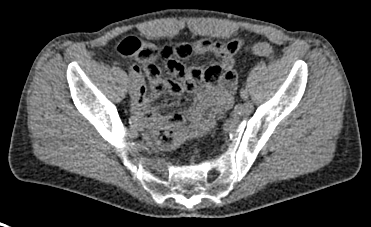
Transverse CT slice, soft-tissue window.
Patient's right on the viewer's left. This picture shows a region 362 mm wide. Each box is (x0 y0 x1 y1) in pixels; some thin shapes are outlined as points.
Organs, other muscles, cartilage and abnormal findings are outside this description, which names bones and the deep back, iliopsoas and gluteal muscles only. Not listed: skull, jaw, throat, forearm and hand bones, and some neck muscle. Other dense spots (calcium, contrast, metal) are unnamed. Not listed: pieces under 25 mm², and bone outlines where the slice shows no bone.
Pelvis.
Structures:
Left ilium: outline 297,60 306,63 303,95 295,107 276,123 252,164 239,179 236,154 248,120 284,84
Right ilium: (66 62 124 148) and (125 159 135 170)
Sacrum: outline 239,125 244,125 244,128 233,156 236,178 229,192 219,197 219,202 207,196 202,196 190,207 177,202 173,196 157,202 137,178 139,165 151,176 167,182 170,166 181,168 215,163 227,152 233,142 231,136 233,139
Left gluteus maximus: outline 314,142 329,143 332,148 332,155 324,164 274,179 249,195 234,196 237,186 270,157
Right gluteus maximus: outline 36,139 72,143 102,154 130,174 147,194 147,199 136,198 110,182 45,161 34,150
Left gluteus medius: (273 65 341 147)
Right gluteus medius: (30 68 95 144)
Left gluteus minimus: outline 314,62 326,65 315,101 292,121 280,124 280,120 305,95
Right gluteus minimus: outline 54,60 61,63 70,101 89,120 93,131 74,121 57,104 50,73
Left iliopsoas: (247 42 304 101)
Right iliopsoas: (68 46 127 99)